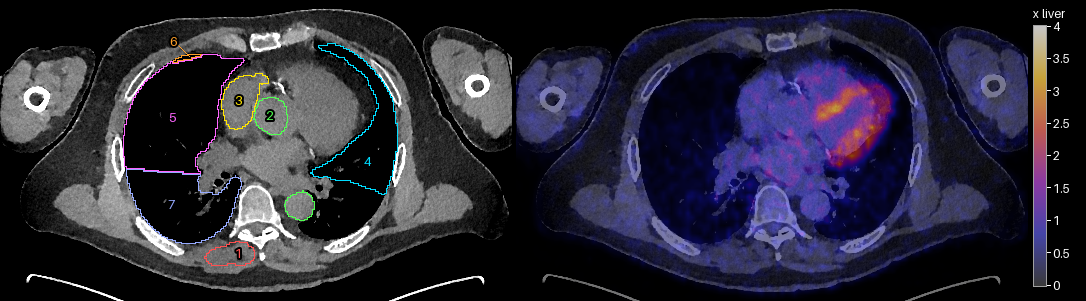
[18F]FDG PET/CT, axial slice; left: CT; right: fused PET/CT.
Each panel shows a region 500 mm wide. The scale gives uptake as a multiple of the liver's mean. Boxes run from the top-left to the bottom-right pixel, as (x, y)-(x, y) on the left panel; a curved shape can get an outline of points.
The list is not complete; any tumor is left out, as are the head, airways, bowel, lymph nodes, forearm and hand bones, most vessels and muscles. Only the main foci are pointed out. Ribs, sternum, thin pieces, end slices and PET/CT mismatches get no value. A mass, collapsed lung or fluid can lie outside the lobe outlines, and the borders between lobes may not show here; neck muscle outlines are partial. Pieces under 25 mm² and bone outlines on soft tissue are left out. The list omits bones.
Chest.
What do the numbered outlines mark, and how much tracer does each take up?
1: right deep back muscles, mean uptake 0.3 times the liver's
2: aorta, mean uptake 0.8 times the liver's
3: right atrium, mean uptake 0.8 times the liver's
4: left upper lobe, mean uptake 0.3 times the liver's
5: right middle lobe, mean uptake 0.2 times the liver's
6: right upper lobe
7: right lower lobe, mean uptake 0.3 times the liver's
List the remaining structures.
Left lower lobe: (299, 180)-(383, 240); mean uptake 0.3 times the liver's
Myocardium: (295, 85)-(360, 154); mean uptake 2.1 times the liver's
Left atrium: (241, 138)-(305, 178); mean uptake 0.9 times the liver's
Left ventricle: (311, 104)-(347, 138) and (289, 113)-(300, 131); mean uptake 1.0 times the liver's
Right ventricle: (269, 64)-(342, 104); mean uptake 1.0 times the liver's
Left deep back muscles: (268, 239)-(314, 263); mean uptake 0.4 times the liver's